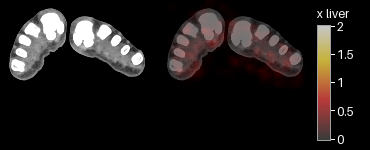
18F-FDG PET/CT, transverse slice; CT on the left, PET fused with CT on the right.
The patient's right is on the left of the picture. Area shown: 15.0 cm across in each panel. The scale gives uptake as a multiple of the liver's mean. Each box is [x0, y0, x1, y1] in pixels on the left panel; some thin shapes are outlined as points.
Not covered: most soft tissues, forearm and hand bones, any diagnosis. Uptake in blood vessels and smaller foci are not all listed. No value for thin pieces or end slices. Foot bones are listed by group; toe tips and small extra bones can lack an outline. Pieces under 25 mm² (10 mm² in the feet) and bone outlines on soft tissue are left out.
The slice passes through the ankles or feet.
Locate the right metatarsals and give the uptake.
Outline 47,12 58,15 63,30 51,39 42,29 36,36 31,36 30,43 24,47 26,55 21,59 23,69 15,70 12,62 20,58 16,53 21,46 19,38 31,23 41,28 41,18; about 0.1 x liver.
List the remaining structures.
Left metatarsals: [74, 20, 110, 46] and [132, 53, 141, 64] and [111, 35, 120, 45] and [121, 45, 129, 54]; about 0.1 x liver